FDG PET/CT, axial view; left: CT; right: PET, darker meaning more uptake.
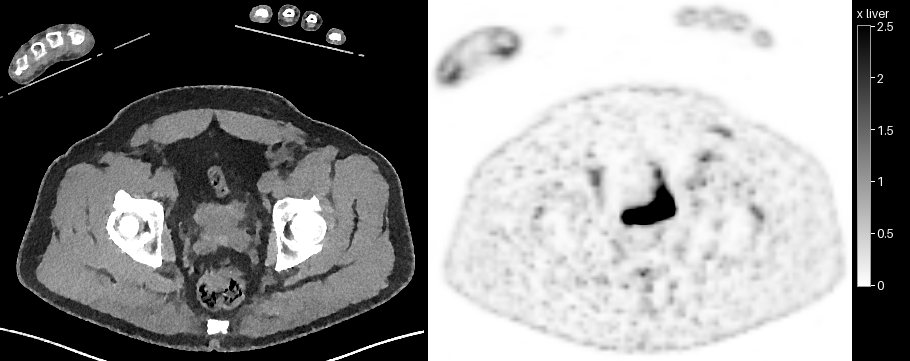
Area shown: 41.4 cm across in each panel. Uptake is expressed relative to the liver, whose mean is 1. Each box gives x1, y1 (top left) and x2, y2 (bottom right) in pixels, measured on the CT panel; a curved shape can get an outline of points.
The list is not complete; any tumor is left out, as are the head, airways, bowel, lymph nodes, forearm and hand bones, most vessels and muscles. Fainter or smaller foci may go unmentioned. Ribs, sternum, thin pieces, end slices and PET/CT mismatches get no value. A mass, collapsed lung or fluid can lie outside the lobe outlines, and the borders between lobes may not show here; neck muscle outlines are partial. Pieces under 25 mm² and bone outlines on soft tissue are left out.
Pelvis.
Outlined structures:
Urinary bladder: x1=194 y1=191 x2=245 y2=227; peak over 2.5 x liver, where the scale ends
Left external iliac or femoral artery: x1=272 y1=170 x2=280 y2=177
Right external iliac or femoral artery: x1=156 y1=169 x2=171 y2=178
Left external iliac or femoral vein: x1=258 y1=172 x2=275 y2=192; mean uptake 0.8 times the liver's
Right external iliac or femoral vein: x1=161 y1=175 x2=177 y2=198
Left gluteus maximus: outline 379,246 388,249 389,268 385,280 374,291 275,331 249,334 242,329 253,307 264,299 331,278; mean uptake 0.2 times the liver's
Right gluteus maximus: outline 55,242 61,244 82,269 110,283 137,287 183,307 191,315 194,324 191,331 164,332 145,328 52,288 45,282 42,270; mean uptake 0.2 times the liver's
Left gluteus medius: x1=339 y1=175 x2=381 y2=263; mean uptake 0.2 times the liver's
Right gluteus medius: x1=55 y1=178 x2=97 y2=265; mean uptake 0.2 times the liver's
Left gluteus minimus: x1=322 y1=184 x2=352 y2=262; mean uptake 0.2 times the liver's
Right gluteus minimus: outline 96,187 100,187 103,196 104,228 126,258 107,251 93,234 90,198; mean uptake 0.2 times the liver's
Left iliopsoas: x1=275 y1=152 x2=330 y2=195; mean uptake 0.3 times the liver's
Right iliopsoas: x1=108 y1=158 x2=160 y2=197; mean uptake 0.2 times the liver's
Left hip bone around the acetabulum: x1=273 y1=198 x2=321 y2=271; mean uptake 0.2 times the liver's
Right ilium and acetabulum: x1=108 y1=191 x2=164 y2=268; mean uptake 0.2 times the liver's
Coccyx or lowest sacrum: x1=206 y1=320 x2=227 y2=334
Left femur: x1=291 y1=211 x2=328 y2=246; mean uptake 0.1 times the liver's
Right femur: x1=116 y1=214 x2=143 y2=239